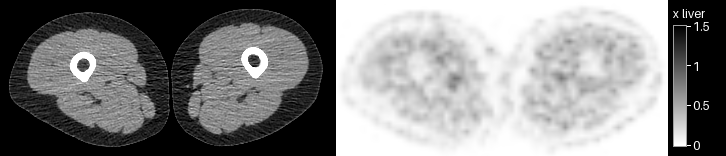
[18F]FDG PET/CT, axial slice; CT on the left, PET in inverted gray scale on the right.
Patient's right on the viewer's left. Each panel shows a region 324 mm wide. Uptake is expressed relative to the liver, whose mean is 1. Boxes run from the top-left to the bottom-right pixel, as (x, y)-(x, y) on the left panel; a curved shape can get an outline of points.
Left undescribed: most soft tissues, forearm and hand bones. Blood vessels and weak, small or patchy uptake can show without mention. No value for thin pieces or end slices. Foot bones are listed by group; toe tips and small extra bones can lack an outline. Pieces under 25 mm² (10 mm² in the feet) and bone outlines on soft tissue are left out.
The slice passes through the thighs.
Left femur, (241, 46)-(267, 78), mean uptake 0.1 times the liver's. Right femur, (70, 51)-(96, 81), mean uptake 0.1 times the liver's.